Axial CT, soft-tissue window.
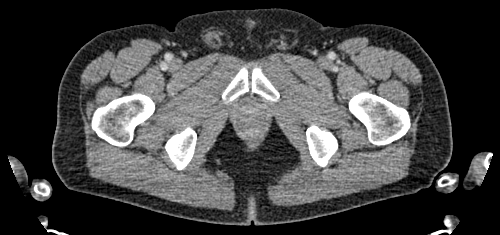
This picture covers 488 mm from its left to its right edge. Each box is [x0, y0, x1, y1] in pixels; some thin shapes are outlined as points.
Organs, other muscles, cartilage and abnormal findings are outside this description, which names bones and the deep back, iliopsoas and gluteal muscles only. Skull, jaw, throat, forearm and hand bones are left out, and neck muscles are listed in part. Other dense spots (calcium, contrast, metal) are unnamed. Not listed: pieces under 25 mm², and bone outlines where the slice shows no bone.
Pelvis.
Structures:
Left ischium: [306, 126, 338, 165]
Left pubic bone: [252, 68, 279, 102]
Right ischium: [165, 128, 196, 168]
Right pubic bone: [222, 68, 247, 102]
Left femur: [349, 92, 409, 144]
Right femur: [92, 94, 154, 145]
Left gluteus maximus: [274, 148, 408, 205]
Right gluteus maximus: [89, 144, 231, 208]
Left iliopsoas: [339, 66, 365, 91]
Right iliopsoas: [137, 68, 162, 93]